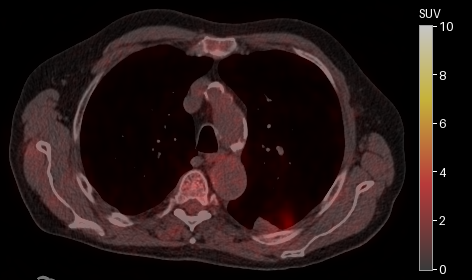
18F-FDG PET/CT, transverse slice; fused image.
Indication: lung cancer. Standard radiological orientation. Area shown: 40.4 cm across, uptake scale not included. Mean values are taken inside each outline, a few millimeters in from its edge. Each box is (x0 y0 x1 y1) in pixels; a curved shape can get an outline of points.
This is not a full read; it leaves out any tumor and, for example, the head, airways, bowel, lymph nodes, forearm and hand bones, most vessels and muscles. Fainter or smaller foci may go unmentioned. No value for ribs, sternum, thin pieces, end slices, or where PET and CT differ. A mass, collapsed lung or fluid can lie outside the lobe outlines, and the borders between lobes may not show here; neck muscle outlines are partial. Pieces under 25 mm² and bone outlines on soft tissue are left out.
Thoracic level.
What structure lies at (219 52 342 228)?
Left upper lobe, SUVmean 0.3.
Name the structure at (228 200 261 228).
Left lower lobe.
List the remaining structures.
Left scapula: outline 364,181 373,183 358,195 353,210 341,224 314,239 302,255 282,256 284,251 304,247 314,237 339,223 352,207 356,187
Right deep back muscles: (156 218 187 240); SUVmean 1.1
Sternum: (201 37 236 56)
Aorta: (211 158 247 199) and (211 90 242 145); SUVmean 1.1
Right scapula: outline 39,141 44,141 50,146 50,174 58,195 80,217 98,224 102,229 102,233 92,228 72,227 69,225 74,219 73,212 57,197 51,187 47,174 48,159 37,148 36,145
Left ribs: (296 50 336 89) and outline 343,172 344,179 336,196 330,205 317,216 322,209 323,198 and (211 195 216 205) and (253 230 296 243)
Right upper lobe: (82 47 210 214); SUVmean 0.3
Right ribs: outline 97,77 95,88 90,93 82,112 78,137 74,140 74,120 77,109 86,90 and (77 173 93 202) and (156 202 174 217) and (109 214 133 225)
Vertebra: (176 170 207 205) and (174 209 210 229); SUVmean 1.9
Left deep back muscles: (197 221 230 245); SUVmean 0.8
There is a focus of increased uptake in the left lung field, in or next to the left upper lobe (peak SUV 2.9 in this picture), at (285 219 291 228).